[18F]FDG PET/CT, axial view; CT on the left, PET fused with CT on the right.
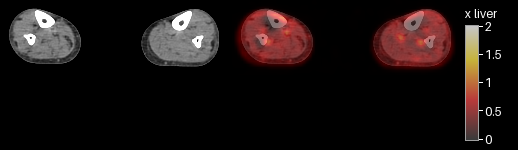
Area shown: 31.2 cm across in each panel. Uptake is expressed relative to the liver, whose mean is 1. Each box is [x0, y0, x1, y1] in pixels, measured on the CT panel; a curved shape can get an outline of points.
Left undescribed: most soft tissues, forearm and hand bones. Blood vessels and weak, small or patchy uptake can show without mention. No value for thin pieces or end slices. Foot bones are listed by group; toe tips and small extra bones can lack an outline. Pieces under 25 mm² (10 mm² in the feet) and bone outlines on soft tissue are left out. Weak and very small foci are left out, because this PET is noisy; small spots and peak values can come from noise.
Lower legs.
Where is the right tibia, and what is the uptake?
At [35, 10, 53, 28]; about 0.4 x liver.
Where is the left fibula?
At [192, 35, 202, 47].
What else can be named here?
Left tibia: [172, 11, 191, 30]; about 0.2 x liver
Right fibula: [24, 34, 35, 44]